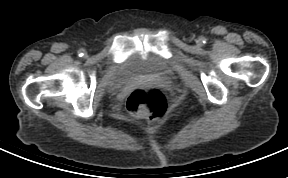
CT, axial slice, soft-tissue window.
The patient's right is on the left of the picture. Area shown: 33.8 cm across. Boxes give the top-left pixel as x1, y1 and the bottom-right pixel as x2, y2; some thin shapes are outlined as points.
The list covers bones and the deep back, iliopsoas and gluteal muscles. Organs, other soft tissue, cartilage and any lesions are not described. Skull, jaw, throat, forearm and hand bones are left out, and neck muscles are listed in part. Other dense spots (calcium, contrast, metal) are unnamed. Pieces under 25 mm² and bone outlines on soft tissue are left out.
Pelvic level.
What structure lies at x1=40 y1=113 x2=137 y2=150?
Right gluteus maximus.
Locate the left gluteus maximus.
At x1=171 y1=95 x2=253 y2=148.
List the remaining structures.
Left femur: x1=219 y1=56 x2=268 y2=86
Right femur: x1=22 y1=67 x2=85 y2=108
Right acetabulum and ischium: x1=67 y1=72 x2=95 y2=117
Left iliopsoas muscle: x1=213 y1=40 x2=237 y2=52
Right pubis: x1=110 y1=36 x2=141 y2=62
Left ischium: x1=201 y1=73 x2=226 y2=104
Left pubis: x1=143 y1=31 x2=170 y2=58
Right iliopsoas muscle: x1=51 y1=55 x2=72 y2=67